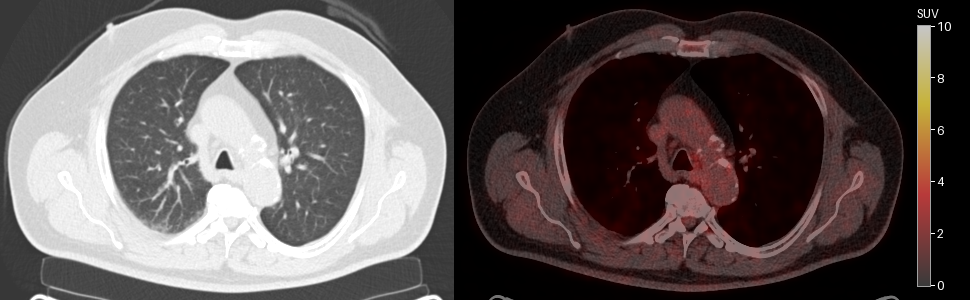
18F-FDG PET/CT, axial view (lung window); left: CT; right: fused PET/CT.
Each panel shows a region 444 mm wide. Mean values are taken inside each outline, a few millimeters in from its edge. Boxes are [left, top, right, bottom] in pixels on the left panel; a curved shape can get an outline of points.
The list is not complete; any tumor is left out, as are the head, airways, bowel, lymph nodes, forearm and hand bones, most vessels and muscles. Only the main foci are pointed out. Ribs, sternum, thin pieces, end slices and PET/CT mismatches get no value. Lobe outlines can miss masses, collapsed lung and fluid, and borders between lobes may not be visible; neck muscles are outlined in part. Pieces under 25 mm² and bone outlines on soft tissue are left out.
Chest.
The left lower lobe is at [260, 185, 355, 246], SUVmean about 0.6. Left upper lobe, [234, 56, 364, 189], SUVmean about 0.5. The right upper lobe is at [106, 54, 229, 234], SUVmean about 0.5. Aorta, [202, 98, 279, 204], SUVmean about 1.4. Left deep back muscles, [233, 238, 272, 266], SUVmean about 0.8. Right deep back muscles, [186, 236, 222, 263], SUVmean about 1.0. The left scapula is at outline 400,172 404,174 403,184 385,196 374,220 349,240 352,234 374,216 380,199 391,188. Right scapula: outline 63,171 69,174 72,184 79,192 85,211 111,231 120,247 114,243 111,235 102,225 91,221 86,216 77,195 60,181 58,174. The sternum is at [219, 40, 253, 56]. The vertebrae (parts of two levels) are at [208, 185, 229, 203] and [214, 187, 252, 217] and [197, 218, 225, 241] and [237, 222, 249, 230] and [225, 233, 238, 252] and [251, 235, 264, 246]. The right ribs are at [157, 53, 163, 58] and outline 100,122 115,203 103,183 97,158 97,131 and outline 209,207 213,209 216,216 194,236 193,243 176,240 201,221 206,216. Left ribs: [345, 76, 369, 117] and outline 360,193 355,214 339,237 326,249 309,257 269,249 249,222 255,211 257,222 277,241 288,247 312,247 333,234.